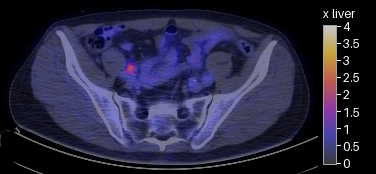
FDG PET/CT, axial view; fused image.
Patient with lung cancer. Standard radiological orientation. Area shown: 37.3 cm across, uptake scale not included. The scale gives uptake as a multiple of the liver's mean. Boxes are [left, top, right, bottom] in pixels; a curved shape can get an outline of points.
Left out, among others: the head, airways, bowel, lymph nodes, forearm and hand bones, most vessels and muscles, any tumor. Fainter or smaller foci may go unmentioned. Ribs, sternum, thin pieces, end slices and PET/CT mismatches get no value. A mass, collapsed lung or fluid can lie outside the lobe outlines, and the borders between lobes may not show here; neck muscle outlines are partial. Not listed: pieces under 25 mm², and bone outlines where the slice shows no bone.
The slice passes through the pelvis.
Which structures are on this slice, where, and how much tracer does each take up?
The left iliac artery is at [202, 76, 211, 85]. Right iliac artery at [120, 68, 132, 77]. The left iliac vein is at [189, 82, 203, 92]. Right iliac vein: [125, 73, 134, 83]. Left deep back muscles at [169, 143, 186, 152]. Right deep back muscles at [135, 142, 157, 151]. Left gluteus maximus [212, 117, 272, 147]: mean uptake 0.2 times the liver's. Right gluteus maximus outline 49,108 60,108 88,120 109,135 117,146 105,147 68,130 49,114: mean uptake 0.3 times the liver's. Left gluteus medius outline 285,56 291,63 292,71 290,93 284,107 254,114 222,128 222,123 239,105 271,82: mean uptake 0.3 times the liver's. Right gluteus medius outline 45,47 51,52 54,71 60,80 91,105 98,120 63,105 48,104 36,95 32,81 33,67 38,52: mean uptake 0.3 times the liver's. Left gluteus minimus at outline 275,48 280,49 282,57 272,79 256,92 246,96 266,75 270,56. Right gluteus minimus, outline 54,40 59,44 67,71 83,93 74,89 56,72 52,47, mean uptake 0.4 times the liver's. The left iliopsoas is at [206, 42, 266, 92], mean uptake 0.2 times the liver's. Right iliopsoas, [73, 43, 125, 87], mean uptake 0.3 times the liver's. The left ilium is at outline 272,41 276,42 263,78 238,100 211,138 201,147 193,148 191,143 205,123 213,97 232,93 242,87 256,70, mean uptake 0.5 times the liver's. Right ilium, outline 56,31 61,31 64,35 85,76 111,93 118,111 124,143 110,134 86,90 69,73 64,47, mean uptake 0.5 times the liver's. Sacrum [114, 96, 210, 150]: mean uptake 0.4 times the liver's.